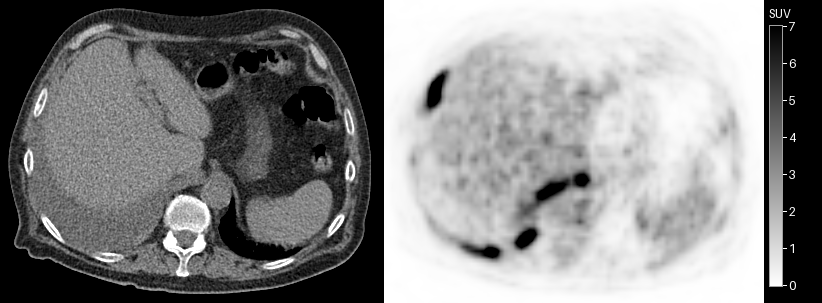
[18F]FDG PET/CT, transverse slice; CT on the left, PET in inverted gray scale on the right.
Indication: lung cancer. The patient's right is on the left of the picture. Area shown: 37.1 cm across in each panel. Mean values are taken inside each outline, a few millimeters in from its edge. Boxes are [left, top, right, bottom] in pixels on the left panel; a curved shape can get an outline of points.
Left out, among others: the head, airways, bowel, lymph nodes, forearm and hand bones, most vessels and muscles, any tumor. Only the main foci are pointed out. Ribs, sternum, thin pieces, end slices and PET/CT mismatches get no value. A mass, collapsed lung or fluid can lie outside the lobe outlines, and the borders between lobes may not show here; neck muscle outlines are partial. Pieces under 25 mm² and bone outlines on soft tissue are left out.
Level of the lung bases and upper abdomen.
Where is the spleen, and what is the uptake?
At [246, 180, 332, 244]; SUVmean 2.2, similar to the liver.
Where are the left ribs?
At [344, 108, 352, 133] and [346, 160, 354, 179] and [329, 214, 343, 235] and [264, 257, 294, 267].
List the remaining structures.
Vertebrae (parts of two levels): [167, 195, 209, 244] and [164, 232, 175, 243] and outline 164,244 175,245 182,250 193,247 203,247 203,249 187,259 187,275 178,275 176,274 179,267 178,255 165,249
Liver: [43, 39, 211, 218]; SUVmean 2.2
Left deep back muscles: [190, 253, 251, 278]; SUVmean 0.7
Portal and splenic vein: [146, 93, 163, 121]
Right deep back muscles: [127, 248, 175, 273]; SUVmean 1.0
Right ribs: [35, 88, 46, 115] and [24, 148, 32, 172] and [41, 216, 62, 241] and [93, 253, 122, 261]
Aorta: [200, 179, 231, 209]; SUVmean 1.6, below the liver
Left lower lobe: outline 230,202 232,227 244,241 278,250 296,248 296,252 280,253 269,260 235,252 220,232 221,219 230,209
Stomach: [240, 108, 271, 179] and [195, 62, 234, 101]; SUVmean 1.8; within 1 cm of its outline or inside it: peak SUV 4.0 in this picture
Focal uptake in the lower chest or upper abdomen, right of the midline, next to the right deep back muscles, at [130, 226, 154, 249]: peak above SUV 7, the top of the scale. There is a focus of increased uptake in the lower chest or upper abdomen, right of the midline, next to a right rib (peak above SUV 7, the top of the scale), at [77, 244, 117, 259].
There is also increased uptake at [136, 170, 206, 216] and [41, 71, 63, 110] (highest among them: peak above SUV 7, the top of the scale).